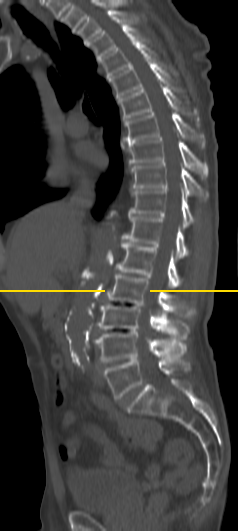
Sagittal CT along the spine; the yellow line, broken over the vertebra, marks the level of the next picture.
The line crosses the L2 vertebral body.
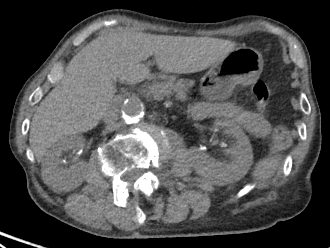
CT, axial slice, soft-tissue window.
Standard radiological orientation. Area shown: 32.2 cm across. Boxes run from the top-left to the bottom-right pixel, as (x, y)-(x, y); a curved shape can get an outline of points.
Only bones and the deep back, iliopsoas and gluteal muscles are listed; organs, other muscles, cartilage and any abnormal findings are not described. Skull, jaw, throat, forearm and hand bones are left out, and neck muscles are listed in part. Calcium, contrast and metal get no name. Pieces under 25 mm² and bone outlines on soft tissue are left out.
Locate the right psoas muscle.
At (85, 156)-(105, 190).
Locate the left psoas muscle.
At (169, 133)-(190, 175).
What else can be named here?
Part of L1: (121, 189)-(127, 205) and (140, 185)-(150, 194) and (138, 210)-(144, 222)
Right paraspinal muscles: (68, 199)-(135, 228)
L2: (99, 130)-(157, 205) and (134, 172)-(157, 187)
Right ribs: (29, 88)-(40, 103) and (22, 120)-(28, 133) and (27, 150)-(32, 160)
Left ribs: (300, 96)-(310, 113) and (299, 125)-(305, 138) and (284, 158)-(291, 174) and (238, 185)-(252, 195)
Left paraspinal muscles: (147, 187)-(207, 223)